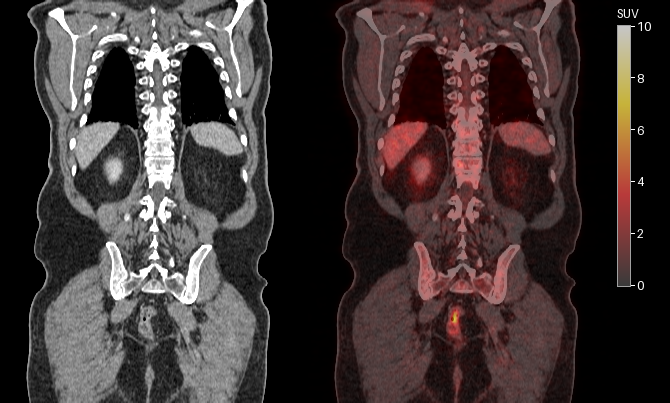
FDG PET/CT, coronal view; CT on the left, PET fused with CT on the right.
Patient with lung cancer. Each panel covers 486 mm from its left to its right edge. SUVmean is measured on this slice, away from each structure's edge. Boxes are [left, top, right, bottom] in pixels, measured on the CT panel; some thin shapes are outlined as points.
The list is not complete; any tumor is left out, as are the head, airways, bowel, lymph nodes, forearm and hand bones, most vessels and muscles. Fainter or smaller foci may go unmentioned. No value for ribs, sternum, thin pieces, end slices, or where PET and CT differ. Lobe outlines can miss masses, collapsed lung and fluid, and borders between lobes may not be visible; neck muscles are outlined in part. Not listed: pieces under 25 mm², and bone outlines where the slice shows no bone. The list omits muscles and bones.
The plane lies in the back part of the trunk.
Right kidney: [103, 156, 122, 183]. Liver [75, 124, 118, 170]: SUVmean 2.9. Left lower lobe [179, 45, 233, 126]: SUVmean 0.8, well below the liver. The right lower lobe is at [86, 47, 137, 128], SUVmean 0.9, well below the liver. Spleen, [190, 124, 242, 155], SUVmean 1.9, below the liver.
Further areas of uptake in the abdomen or pelvis: [143, 311, 148, 323]; peak SUV 7.1 in this picture.